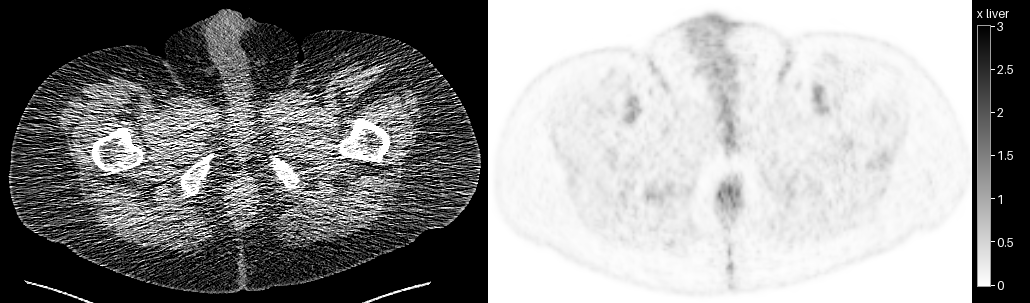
18F-FDG PET/CT, transverse slice; left: CT; right: PET, darker meaning more uptake.
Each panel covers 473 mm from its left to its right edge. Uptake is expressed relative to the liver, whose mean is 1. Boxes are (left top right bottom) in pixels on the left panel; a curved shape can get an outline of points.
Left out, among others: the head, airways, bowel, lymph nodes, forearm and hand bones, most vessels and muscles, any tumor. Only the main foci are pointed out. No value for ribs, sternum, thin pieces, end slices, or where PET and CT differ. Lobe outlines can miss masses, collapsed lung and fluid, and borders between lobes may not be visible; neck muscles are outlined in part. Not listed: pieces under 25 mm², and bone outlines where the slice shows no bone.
Pelvis.
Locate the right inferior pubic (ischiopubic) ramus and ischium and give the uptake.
At (180 152 213 197); mean uptake 0.3 times the liver's.
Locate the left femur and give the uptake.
At (339 119 389 162); mean uptake 0.3 times the liver's.
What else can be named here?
Right gluteus maximus: (86 184 208 250); mean uptake 0.2 times the liver's
Right femur: (91 127 142 172); mean uptake 0.2 times the liver's
Left gluteus maximus: (280 176 394 244); mean uptake 0.2 times the liver's
Left inferior pubic (ischiopubic) ramus and ischium: (271 154 299 190); mean uptake 0.2 times the liver's